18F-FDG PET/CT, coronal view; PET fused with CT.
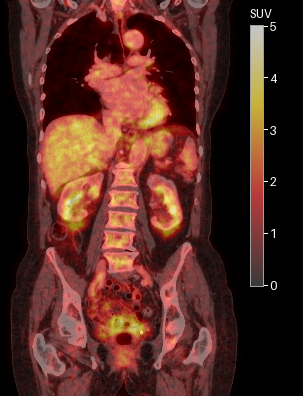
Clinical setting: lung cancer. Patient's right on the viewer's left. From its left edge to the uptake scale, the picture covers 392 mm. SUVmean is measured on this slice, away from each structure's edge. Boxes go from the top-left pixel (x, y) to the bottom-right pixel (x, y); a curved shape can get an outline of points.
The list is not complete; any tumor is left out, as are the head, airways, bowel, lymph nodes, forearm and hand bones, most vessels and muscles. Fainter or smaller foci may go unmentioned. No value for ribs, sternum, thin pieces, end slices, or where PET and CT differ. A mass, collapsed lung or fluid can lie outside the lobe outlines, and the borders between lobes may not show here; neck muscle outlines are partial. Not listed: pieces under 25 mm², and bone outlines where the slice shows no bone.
The plane lies in the middle of the trunk.
The right adrenal is at (96, 160) to (106, 168). Left kidney: (147, 173) to (181, 229). Right kidney: (57, 172) to (102, 221). The liver is at (42, 114) to (103, 194), mean SUV 2.9. Lower lobe of the left lung, (162, 79) to (196, 135), mean SUV 0.5. Lower lobe of the right lung (43, 88) to (100, 128): mean SUV 0.5. Middle lobe of the right lung, (43, 73) to (94, 99), mean SUV 0.5. Upper lobe of the left lung (127, 14) to (193, 88): mean SUV 0.5. Upper lobe of the right lung (46, 12) to (112, 75): mean SUV 0.5. Spleen (178, 137) to (196, 170) and (154, 161) to (162, 166): mean SUV 2.1. Stomach with its contents (148, 131) to (172, 156): mean SUV 2.6. Heart muscle, (143, 92) to (168, 123), mean SUV 3.3. Left atrium, (103, 76) to (149, 115), mean SUV 1.9. Right atrium: (104, 111) to (118, 120). The left ventricle is at (145, 103) to (153, 113). The aorta is at (129, 139) to (146, 166) and (124, 30) to (143, 46), mean SUV 2.1. Right iliac artery: (98, 272) to (104, 278). Left iliac vein at outline (135, 265) (141, 266) (146, 270) (151, 277) (151, 286) (147, 284) (143, 276) (138, 271) (136, 271) (134, 268). Right iliac vein: outline (101, 259) (104, 260) (104, 267) (102, 273) (97, 276) (93, 294) (89, 296) (89, 285) (95, 276) (98, 261). IVC, (101, 113) to (121, 159), mean SUV 2.5. Portal or splenic vein at (166, 159) to (171, 163). Pulmonary artery (92, 64) to (119, 76) and (129, 55) to (146, 65): mean SUV 2.2. The left gluteus medius is at (182, 251) to (209, 325), mean SUV 0.7. The right gluteus medius is at (32, 257) to (53, 333), mean SUV 0.7. The left gluteus minimus is at outline (178, 282) (180, 284) (180, 292) (184, 298) (184, 303) (191, 315) (191, 318) (187, 316) (180, 307) (180, 302) (178, 301) (177, 296). The right gluteus minimus is at (49, 280) to (62, 328), mean SUV 0.8. Left psoas muscle, (138, 194) to (151, 249), mean SUV 0.6. Left iliacus muscle, (158, 255) to (177, 284), mean SUV 0.8. Right psoas muscle (86, 193) to (107, 271): mean SUV 0.8. Right iliopsoas muscle outline (56, 257) (60, 257) (68, 267) (85, 280) (81, 292) (70, 286) (58, 265): mean SUV 0.9. Left iliac bone, acetabulum and ischium outline (185, 242) (189, 242) (190, 248) (182, 261) (175, 280) (177, 306) (184, 319) (184, 326) (174, 346) (163, 354) (160, 367) (155, 368) (154, 362) (163, 348) (164, 304) (159, 295) (159, 290) (174, 273) (180, 261) (182, 244): mean SUV 1.3. Right iliac bone and acetabulum, outline (49, 247) (53, 248) (56, 263) (67, 283) (80, 298) (81, 319) (85, 328) (85, 346) (70, 343) (68, 341) (72, 333) (70, 328) (59, 324) (58, 319) (62, 312) (64, 289) (56, 268) (46, 253), mean SUV 1.1. Right ischiopubic ramus and ischium: (90, 357) to (96, 368). Left clavicle at (160, 0) to (168, 8). Right clavicle: (68, 0) to (76, 8). Left femur, (184, 327) to (211, 364), mean SUV 0.6. The right femur is at (32, 333) to (64, 374) and (58, 321) to (75, 338), mean SUV 0.6. Left humerus (187, 0) to (206, 8): mean SUV 0.3. The right humerus is at (31, 0) to (50, 7), mean SUV 0.4. The left scapula is at (175, 0) to (179, 3). The right scapula is at (29, 75) to (30, 82). Vertebrae (parts of 7 levels), (109, 0) to (125, 8) and (115, 162) to (128, 166) and (112, 169) to (136, 185) and (108, 190) to (137, 207) and (105, 210) to (135, 228) and (103, 230) to (133, 250) and (103, 252) to (136, 271), mean SUV 2.5. The right ribs are at (67, 19) to (76, 23) and (54, 32) to (60, 37) and (45, 47) to (48, 52) and (42, 64) to (45, 71) and (39, 77) to (43, 83) and (40, 94) to (44, 99) and (40, 109) to (43, 119) and (39, 130) to (42, 140) and (37, 152) to (39, 161) and (42, 180) to (44, 187). The left ribs are at (154, 16) to (163, 20) and (172, 30) to (179, 35) and (185, 44) to (190, 48) and (191, 57) to (196, 65) and (194, 72) to (198, 80) and (194, 86) to (198, 93) and (194, 99) to (198, 110) and (196, 124) to (198, 133) and (199, 146) to (201, 155) and (197, 174) to (199, 181) and (194, 199) to (196, 203).
Increased uptake in or close to the left kidney lies at (171, 208) to (174, 211); SUV up to 4.6 here. Increased uptake in or close to the right kidney lies at (67, 196) to (78, 204); SUV up to 4.7 here.